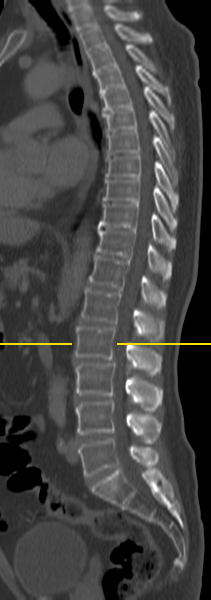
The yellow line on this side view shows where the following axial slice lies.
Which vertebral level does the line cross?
The slice is at L2.
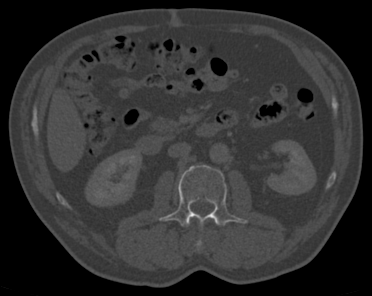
Axial CT, bone window.
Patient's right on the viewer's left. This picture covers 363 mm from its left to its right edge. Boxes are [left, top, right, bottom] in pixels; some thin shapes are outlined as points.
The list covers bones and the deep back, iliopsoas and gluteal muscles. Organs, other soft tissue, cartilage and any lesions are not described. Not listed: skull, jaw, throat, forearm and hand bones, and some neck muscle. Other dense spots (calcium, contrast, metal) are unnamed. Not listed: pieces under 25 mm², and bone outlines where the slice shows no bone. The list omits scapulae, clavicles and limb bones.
Labeled structures:
L2: [159, 164, 246, 225]
Left rib 10: [332, 100, 335, 113]
Left rib 11: [327, 171, 335, 187]
Right rib 10: [32, 118, 37, 134]
Right rib 11: [56, 192, 69, 207]
Left paraspinal muscles: [206, 223, 282, 265]
Right paraspinal muscles: [119, 225, 194, 267]
Left psoas muscle: [229, 171, 251, 211]
Right psoas muscle: [155, 172, 172, 210]